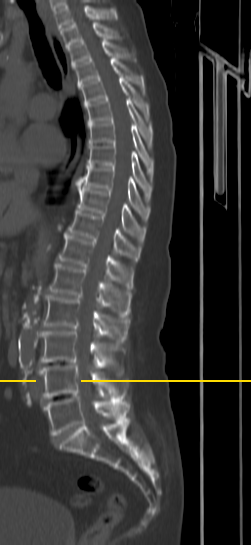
The yellow line on this side view shows where the following axial slice lies.
The line crosses the L4 vertebral body.
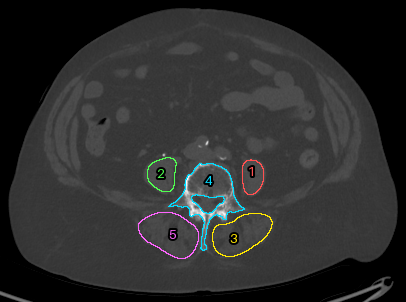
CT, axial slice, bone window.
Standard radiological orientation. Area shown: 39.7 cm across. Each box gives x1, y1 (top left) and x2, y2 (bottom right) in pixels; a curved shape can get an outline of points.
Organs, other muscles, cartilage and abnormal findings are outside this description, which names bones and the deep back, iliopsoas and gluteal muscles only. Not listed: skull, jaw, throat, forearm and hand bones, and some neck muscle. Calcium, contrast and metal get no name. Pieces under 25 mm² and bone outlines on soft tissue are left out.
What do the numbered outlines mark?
1: left psoas
2: right psoas
3: left deep back muscles
4: L4 vertebra
5: right deep back muscles